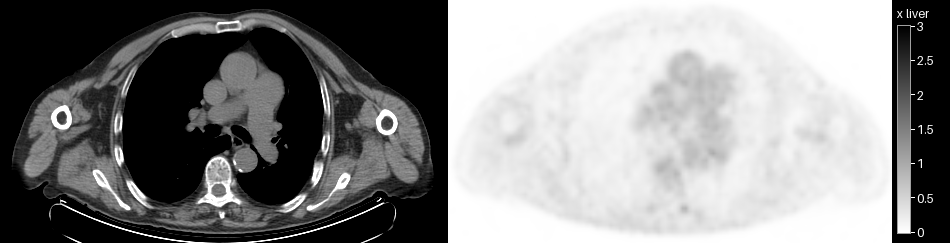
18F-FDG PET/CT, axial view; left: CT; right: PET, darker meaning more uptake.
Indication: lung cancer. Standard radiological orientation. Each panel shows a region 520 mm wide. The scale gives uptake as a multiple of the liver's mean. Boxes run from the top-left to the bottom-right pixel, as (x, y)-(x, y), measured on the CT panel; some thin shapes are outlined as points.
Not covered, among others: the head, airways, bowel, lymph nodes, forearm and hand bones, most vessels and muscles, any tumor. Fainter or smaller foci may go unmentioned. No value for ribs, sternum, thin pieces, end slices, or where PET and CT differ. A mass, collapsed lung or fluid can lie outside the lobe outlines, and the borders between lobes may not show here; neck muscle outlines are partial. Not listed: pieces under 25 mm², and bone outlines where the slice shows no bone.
The slice passes through the chest.
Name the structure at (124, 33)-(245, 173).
Upper lobe of the right lung, about 0.1 x liver.
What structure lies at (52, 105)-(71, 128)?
Right humerus, about 0.2 x liver.
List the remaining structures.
Left humerus: (376, 109)-(396, 134); about 0.2 x liver
Vertebrae (parts of two levels): (197, 157)-(243, 206) and (219, 211)-(223, 217); about 0.7 x liver
Lower lobe of the right lung: (133, 136)-(230, 201); about 0.2 x liver
Sternum: (216, 21)-(240, 32)
Aorta: (220, 52)-(254, 89) and (234, 147)-(257, 172); about 0.7 x liver
Left scapula: outline (344, 173) (347, 173) (349, 175) (349, 179) (347, 183) (343, 187) (335, 190) (326, 200) (319, 205) (312, 209) (308, 209) (309, 205) (315, 205) (325, 200) (334, 189) (341, 175)
Lower lobe of the left lung: (238, 154)-(312, 203); about 0.2 x liver
Left paraspinal muscles: (225, 205)-(254, 220); about 0.5 x liver
Pulmonary artery: outline (264, 74) (273, 77) (279, 86) (279, 95) (269, 122) (270, 141) (274, 149) (271, 157) (263, 156) (259, 152) (249, 128) (248, 112) (244, 107) (234, 116) (224, 119) (214, 120) (207, 116) (212, 109) (239, 99); about 0.7 x liver
Right scapula: outline (96, 169) (103, 174) (118, 198) (129, 207) (128, 209) (121, 206) (114, 195) (98, 183) (93, 173)
Right ribs: (121, 69)-(134, 96) and (115, 115)-(121, 133) and (115, 148)-(123, 166) and (127, 181)-(151, 207)
Left ribs: (321, 82)-(329, 115) and (322, 135)-(328, 154) and (312, 166)-(322, 185) and (279, 195)-(304, 211)
Right paraspinal muscles: (180, 205)-(215, 219); about 0.4 x liver
Upper lobe of the left lung: (249, 28)-(322, 159); about 0.2 x liver